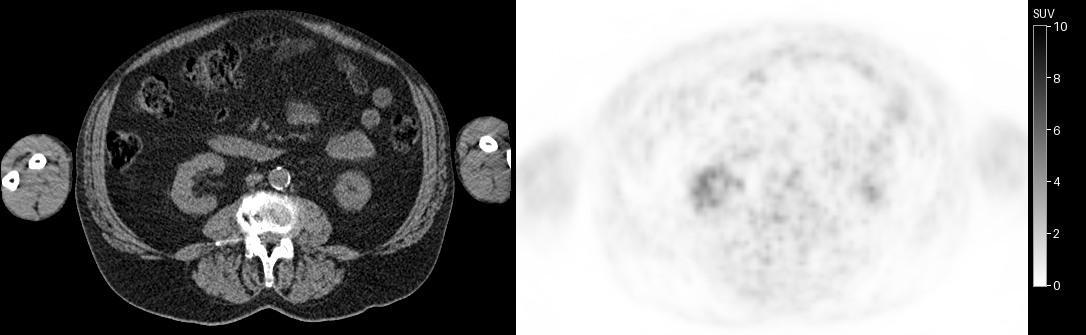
[18F]FDG PET/CT, axial view; CT on the left, PET in inverted gray scale on the right.
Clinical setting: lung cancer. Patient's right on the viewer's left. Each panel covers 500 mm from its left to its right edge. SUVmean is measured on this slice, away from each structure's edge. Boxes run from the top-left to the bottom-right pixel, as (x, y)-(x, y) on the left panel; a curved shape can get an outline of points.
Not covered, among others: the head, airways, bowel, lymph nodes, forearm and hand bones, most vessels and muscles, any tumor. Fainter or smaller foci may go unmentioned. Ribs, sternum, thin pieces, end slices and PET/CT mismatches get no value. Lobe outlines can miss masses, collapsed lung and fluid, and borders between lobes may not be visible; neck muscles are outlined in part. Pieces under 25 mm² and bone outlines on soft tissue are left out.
The slice passes through the abdomen.
Left kidney, (334, 171)-(370, 209), SUVmean 2.1. Right kidney, (171, 153)-(223, 213), SUVmean 2.6. Aorta (268, 167)-(290, 189): SUVmean 2.1. Inferior vena cava at (246, 173)-(262, 186). Left deep back muscles (277, 256)-(337, 300): SUVmean 0.7. Right deep back muscles, (197, 253)-(260, 301), SUVmean 1.0. Left psoas (303, 202)-(328, 243): SUVmean 1.2. Right psoas (204, 204)-(236, 238): SUVmean 0.8. Vertebrae (parts of two levels): (238, 193)-(294, 257) and (281, 237)-(293, 257) and (215, 239)-(239, 244) and outline (257, 244) (265, 248) (268, 258) (275, 248) (281, 245) (287, 251) (287, 257) (278, 257) (271, 267) (273, 283) (270, 286) (264, 278) (263, 261) (254, 253).
Increased uptake in or close to the right kidney lies at (180, 175)-(193, 193); peak SUV 5.0 in this picture.